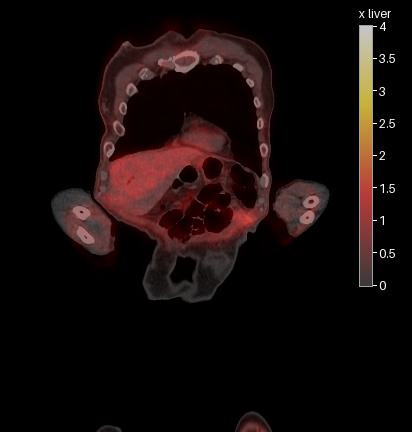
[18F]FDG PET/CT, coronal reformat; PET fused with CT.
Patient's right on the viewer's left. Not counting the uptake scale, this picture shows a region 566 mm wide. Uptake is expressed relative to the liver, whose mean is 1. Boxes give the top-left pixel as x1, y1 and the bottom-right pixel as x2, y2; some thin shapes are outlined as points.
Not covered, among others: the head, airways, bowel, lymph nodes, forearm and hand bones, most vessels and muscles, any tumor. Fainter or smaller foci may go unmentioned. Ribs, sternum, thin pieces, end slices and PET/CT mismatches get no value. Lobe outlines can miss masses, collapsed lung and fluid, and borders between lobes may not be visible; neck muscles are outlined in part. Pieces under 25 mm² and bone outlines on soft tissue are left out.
The plane lies in the front part of the trunk.
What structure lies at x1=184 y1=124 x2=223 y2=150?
Right ventricle, mean uptake 0.6 times the liver's.
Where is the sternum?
At x1=172 y1=51 x2=198 y2=72.
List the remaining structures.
Liver: x1=108 y1=148 x2=205 y2=214; here 0.9 times the whole liver's mean
Right ribs: x1=139 y1=69 x2=147 y2=78 and x1=127 y1=83 x2=136 y2=96 and x1=120 y1=103 x2=126 y2=113 and x1=113 y1=122 x2=124 y2=134 and x1=103 y1=142 x2=113 y2=154
Right middle lobe: x1=112 y1=111 x2=182 y2=160; mean uptake 0.1 times the liver's
Left ribs: x1=216 y1=56 x2=222 y2=63 and x1=233 y1=63 x2=242 y2=69 and x1=246 y1=79 x2=253 y2=87 and x1=254 y1=97 x2=260 y2=106 and x1=257 y1=119 x2=262 y2=128 and x1=259 y1=144 x2=267 y2=156 and x1=265 y1=174 x2=267 y2=184
Left upper lobe: x1=185 y1=66 x2=260 y2=175; mean uptake 0.1 times the liver's
Right upper lobe: x1=128 y1=75 x2=184 y2=115; mean uptake 0.1 times the liver's
Stomach: x1=178 y1=157 x2=222 y2=185; mean uptake 0.3 times the liver's